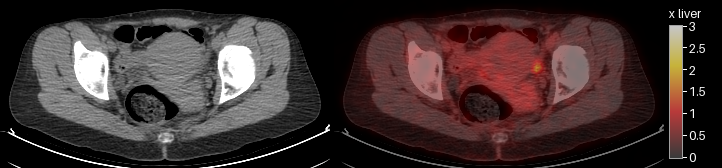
PET/CT with FDG, axial view; CT on the left, PET fused with CT on the right.
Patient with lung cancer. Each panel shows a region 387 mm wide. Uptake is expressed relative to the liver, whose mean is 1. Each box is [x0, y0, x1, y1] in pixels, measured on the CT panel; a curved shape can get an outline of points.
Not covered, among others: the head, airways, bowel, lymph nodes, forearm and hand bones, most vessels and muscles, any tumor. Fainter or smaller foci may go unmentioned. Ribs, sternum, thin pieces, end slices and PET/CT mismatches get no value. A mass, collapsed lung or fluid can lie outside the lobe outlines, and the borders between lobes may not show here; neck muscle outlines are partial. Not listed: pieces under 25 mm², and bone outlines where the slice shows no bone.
The slice passes through the pelvis.
Left external iliac or femoral artery at [218, 32, 224, 38]. Right external iliac or femoral artery: [102, 36, 106, 41]. Left external iliac or femoral vein at [211, 37, 220, 49]. The right external iliac or femoral vein is at [107, 41, 115, 51]. The left gluteus maximus is at outline 282,79 285,82 286,100 274,112 206,136 193,137 188,134 188,128 237,106, mean uptake 0.2 times the liver's. Right gluteus maximus, outline 42,83 77,96 91,106 141,129 145,138 135,140 113,135 50,111 41,100, mean uptake 0.3 times the liver's. The left gluteus medius is at [265, 34, 286, 85], mean uptake 0.3 times the liver's. Right gluteus medius, [33, 36, 63, 88], mean uptake 0.3 times the liver's. The left gluteus minimus is at [257, 36, 270, 80]. Right gluteus minimus [56, 38, 79, 86]: mean uptake 0.3 times the liver's. Left iliopsoas, [223, 23, 250, 44], mean uptake 0.3 times the liver's. Right iliopsoas, [73, 26, 105, 51], mean uptake 0.3 times the liver's. Left hip bone around the acetabulum [218, 46, 253, 103]: mean uptake 0.3 times the liver's. Right ilium and acetabulum, [74, 42, 107, 99], mean uptake 0.5 times the liver's. The coccyx or lowest sacrum is at [162, 138, 168, 142]. Left femur: [228, 54, 255, 80].